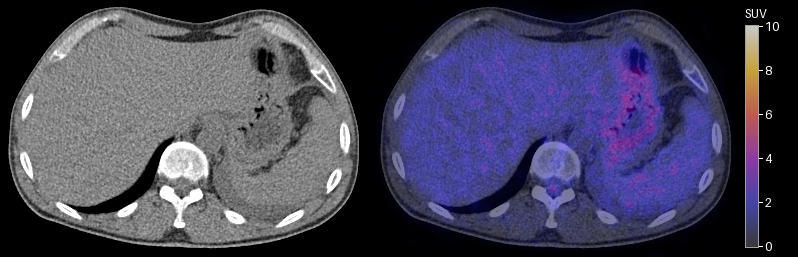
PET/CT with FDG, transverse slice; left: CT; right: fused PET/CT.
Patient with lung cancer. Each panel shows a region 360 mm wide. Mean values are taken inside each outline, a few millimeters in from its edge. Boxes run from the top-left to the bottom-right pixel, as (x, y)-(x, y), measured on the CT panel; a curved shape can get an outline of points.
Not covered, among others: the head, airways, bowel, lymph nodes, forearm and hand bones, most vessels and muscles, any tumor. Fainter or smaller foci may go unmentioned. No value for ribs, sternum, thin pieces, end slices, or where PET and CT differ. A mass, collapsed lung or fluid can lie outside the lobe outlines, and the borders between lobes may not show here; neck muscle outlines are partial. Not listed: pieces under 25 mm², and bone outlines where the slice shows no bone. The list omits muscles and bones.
Lower chest and upper abdomen.
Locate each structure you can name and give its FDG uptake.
The liver is at (27, 28)-(260, 205), SUVmean 1.8. Right lower lobe: outline (166, 140) (170, 142) (160, 153) (150, 184) (133, 201) (108, 212) (78, 209) (99, 205) (130, 190). Spleen (232, 97)-(336, 202): SUVmean 2.1. Stomach (229, 43)-(291, 170): SUVmean 2.6; within 1 cm of its outline or inside it: peak SUV 4.3 in this picture. The aorta is at (197, 126)-(222, 152), SUVmean 1.5. Inferior vena cava at (164, 122)-(177, 130).